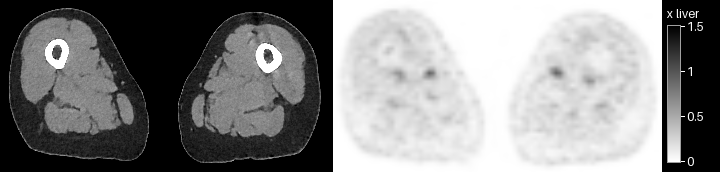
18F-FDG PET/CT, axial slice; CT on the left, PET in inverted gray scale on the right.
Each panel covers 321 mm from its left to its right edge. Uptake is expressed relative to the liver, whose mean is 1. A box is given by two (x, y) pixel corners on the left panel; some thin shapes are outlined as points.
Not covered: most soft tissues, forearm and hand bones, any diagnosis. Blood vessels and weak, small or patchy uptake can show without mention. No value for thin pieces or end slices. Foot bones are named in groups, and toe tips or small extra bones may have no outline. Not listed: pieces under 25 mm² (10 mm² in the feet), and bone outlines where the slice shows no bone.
Thighs.
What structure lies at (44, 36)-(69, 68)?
Right femur, mean uptake 0.2 times the liver's.
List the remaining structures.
Left femur: (255, 41)-(281, 71); mean uptake 0.1 times the liver's